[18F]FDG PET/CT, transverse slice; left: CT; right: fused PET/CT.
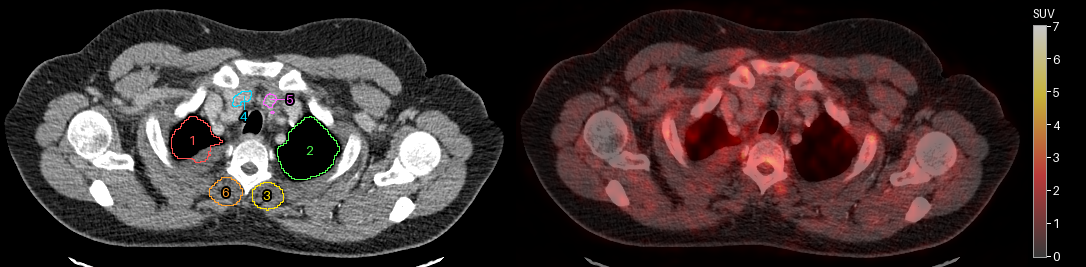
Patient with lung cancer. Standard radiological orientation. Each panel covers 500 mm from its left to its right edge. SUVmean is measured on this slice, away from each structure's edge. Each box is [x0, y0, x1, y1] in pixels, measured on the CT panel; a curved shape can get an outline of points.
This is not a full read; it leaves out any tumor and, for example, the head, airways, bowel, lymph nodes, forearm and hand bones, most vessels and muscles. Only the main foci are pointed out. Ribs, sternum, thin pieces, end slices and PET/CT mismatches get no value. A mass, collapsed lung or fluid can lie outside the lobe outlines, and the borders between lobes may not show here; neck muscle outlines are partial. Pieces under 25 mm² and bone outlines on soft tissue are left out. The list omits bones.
The slice passes through the thoracic inlet.
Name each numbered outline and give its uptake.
1: right upper lobe, SUVmean about 1.0
2: left upper lobe, SUVmean about 0.7
3: left deep back muscles, SUVmean about 1.3
4: right thyroid lobe
5: left thyroid lobe
6: right deep back muscles, SUVmean about 0.8